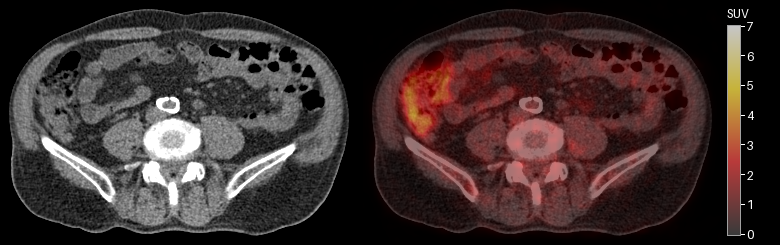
PET/CT with FDG, transverse slice; left: CT; right: fused PET/CT.
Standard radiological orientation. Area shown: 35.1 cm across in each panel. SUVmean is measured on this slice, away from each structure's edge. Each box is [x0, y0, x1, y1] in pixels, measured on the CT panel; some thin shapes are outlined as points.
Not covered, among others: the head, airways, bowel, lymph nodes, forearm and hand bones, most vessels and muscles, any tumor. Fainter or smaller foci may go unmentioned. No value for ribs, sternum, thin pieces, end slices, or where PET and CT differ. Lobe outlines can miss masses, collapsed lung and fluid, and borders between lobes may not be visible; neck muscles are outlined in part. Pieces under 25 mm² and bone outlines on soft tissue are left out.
Lower abdomen, at the iliac crests.
| Structure | Location | Uptake |
|---|---|---|
| left common iliac artery | [171, 99, 178, 112] | - |
| right common iliac artery | [157, 98, 171, 111] | - |
| left paraspinal muscles | [182, 183, 221, 222] | mean SUV 0.8 |
| right paraspinal muscles | [119, 181, 167, 222] | mean SUV 0.7 |
| left gluteus medius | [249, 178, 268, 188] | - |
| right gluteus medius | [49, 158, 93, 191] | mean SUV 0.6 |
| left psoas muscle | [202, 116, 241, 155] | mean SUV 1.1 |
| right psoas muscle | [105, 119, 141, 157] | mean SUV 1.0 |
| left iliac bone | outline 292,143 295,143 294,151 286,159 261,171 239,193 227,199 226,187 233,175 | mean SUV 1.0 |
| right iliac bone | outline 41,135 105,174 114,189 113,202 104,199 97,187 73,166 46,150 | mean SUV 1.2 |
| vertebrae (parts of two levels) | [144, 120, 200, 151] and [158, 154, 168, 157] and [141, 161, 159, 179] and [124, 163, 139, 170] and [187, 163, 203, 179] and [150, 171, 177, 203] and [183, 171, 196, 180] | - |